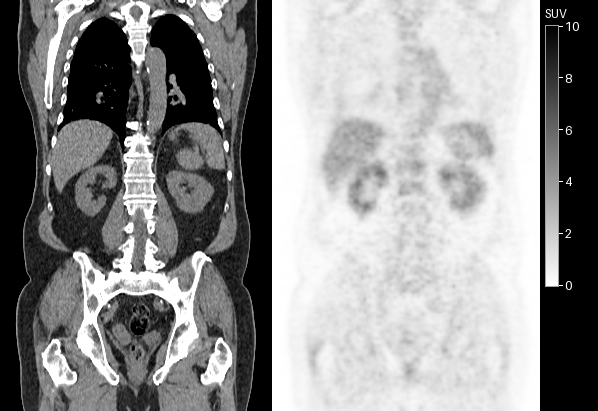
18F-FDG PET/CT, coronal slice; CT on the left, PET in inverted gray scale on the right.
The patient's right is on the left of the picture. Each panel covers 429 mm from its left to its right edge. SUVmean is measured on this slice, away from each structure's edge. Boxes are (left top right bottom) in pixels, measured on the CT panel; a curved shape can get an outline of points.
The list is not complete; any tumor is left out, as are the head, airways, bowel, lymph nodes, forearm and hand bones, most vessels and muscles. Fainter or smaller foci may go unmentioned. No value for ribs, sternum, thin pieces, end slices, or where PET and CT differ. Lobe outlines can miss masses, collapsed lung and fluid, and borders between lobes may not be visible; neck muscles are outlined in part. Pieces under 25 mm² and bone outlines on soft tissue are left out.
The plane lies in the back part of the trunk.
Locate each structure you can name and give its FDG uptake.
Left kidney, (167 171 213 211), SUVmean 3.4, similar to the liver. Right kidney, (74 165 116 215), SUVmean 3.8, above the liver. The liver is at (51 120 111 190), SUVmean 3.2. Left lower lobe (162 64 219 134): SUVmean 1.1, well below the liver. Right lower lobe, (59 68 130 147), SUVmean 1.1, well below the liver. Left upper lobe (151 15 210 82): SUVmean 0.8, well below the liver. Right upper lobe (67 19 129 93): SUVmean 1.0, well below the liver. Spleen (174 124 224 168): SUVmean 2.7, below the liver. Stomach at (169 133 175 140). The aorta is at (145 49 166 134), SUVmean 2.4, below the liver. Portal and splenic vein: (195 146 197 151). The left deep back muscles are at (144 0 152 3). The right deep back muscles are at (114 0 126 3). Left gluteus medius (200 263 230 335): SUVmean 0.9. Right gluteus medius (40 259 77 342): SUVmean 0.9. Left gluteus minimus, (193 297 209 337), SUVmean 1.1. The right gluteus minimus is at outline 79,302 82,310 79,326 72,334 72,337 67,337 75,322 75,312. The left psoas is at (155 188 176 252), SUVmean 0.9. The left iliacus is at (176 265 189 284). The right psoas is at (104 188 122 245), SUVmean 0.8. Left ilium, acetabulum and ischium, outline 195,251 201,251 210,259 207,260 206,258 200,268 192,298 191,312 197,337 189,343 185,356 179,357 177,361 174,361 169,366 162,382 154,384 153,373 165,363 167,345 176,322 176,312 170,302 177,288 177,282 178,288 181,291 186,291 193,281 194,270 191,261, SUVmean 1.4. Right ilium, acetabulum and ischium, outline 73,251 82,251 88,257 89,264 99,270 97,284 103,303 96,313 95,320 103,343 105,361 117,375 116,384 108,382 106,377 98,371 92,358 81,350 77,342 78,330 84,318 84,289 81,268 73,256, SUVmean 1.4. Sacrum (98 270 176 301): SUVmean 1.6. Left clavicle: (178 0 184 3). Right clavicle at (82 0 92 5). The left femur is at (201 338 231 384) and (183 338 197 350), SUVmean 0.8. Right femur, (42 340 75 386), SUVmean 0.8. Left humerus, (202 0 227 8), SUVmean 0.6. Left scapula, (200 0 220 22) and (186 0 195 7), SUVmean 1.4. Right scapula, outline 60,0 81,0 83,7 74,12 62,28 53,62 51,102 48,108 44,98 47,58 50,41 57,31 56,6, SUVmean 1.1. Vertebrae (parts of 13 levels) (120 2 133 10) and (136 2 149 10) and (121 9 147 29) and (128 30 146 42) and (130 43 145 57) and (132 58 143 67) and (131 126 135 130) and (129 133 147 140) and (126 143 152 155) and (124 158 153 175) and (123 180 154 198) and (124 199 155 217) and (148 221 153 232) and (124 223 131 232) and (118 236 133 252) and (146 238 157 254) and (112 251 130 269) and (144 255 164 269): SUVmean 2.4. Right ribs: (110 11 122 18) and (80 21 91 29) and (123 28 125 31) and (71 38 76 46) and (67 51 72 59) and (64 64 69 72) and (62 77 67 87) and (61 94 65 104) and (57 113 62 125) and (52 135 55 145) and (46 165 49 174) and (48 203 51 209). Left ribs: (151 9 164 16) and (179 15 192 23) and (148 26 149 31) and (197 34 202 42) and (203 49 209 57) and (208 64 213 72) and (212 79 215 89) and (214 98 218 108) and (217 118 222 128) and (224 141 227 151) and (228 171 230 179) and (224 203 227 211).
Increased uptake in or close to the left kidney lies at (172 175 177 177); peak SUV 5.1 in this picture. On PET there is increased uptake at (84 180 87 187), (92 205 95 207) and (104 169 111 175), in or next to the right kidney (brightest of these: peak SUV 5.6 in this picture).